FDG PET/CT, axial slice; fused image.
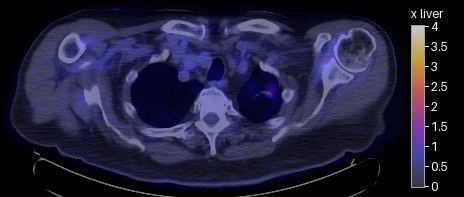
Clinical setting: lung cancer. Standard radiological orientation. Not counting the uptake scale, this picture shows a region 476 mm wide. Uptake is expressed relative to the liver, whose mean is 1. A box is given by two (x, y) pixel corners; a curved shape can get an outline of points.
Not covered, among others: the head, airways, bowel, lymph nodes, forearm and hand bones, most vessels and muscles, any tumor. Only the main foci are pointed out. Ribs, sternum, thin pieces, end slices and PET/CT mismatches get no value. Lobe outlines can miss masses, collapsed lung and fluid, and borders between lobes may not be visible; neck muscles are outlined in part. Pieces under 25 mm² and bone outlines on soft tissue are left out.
The slice passes through the thoracic inlet.
Left upper lobe, (238, 69)-(279, 120), mean uptake 0.3 times the liver's. The right upper lobe is at (132, 64)-(201, 126), mean uptake 0.3 times the liver's. Left thyroid lobe at (215, 43)-(231, 49). The left deep back muscles are at (217, 128)-(241, 149), mean uptake 0.3 times the liver's. The right deep back muscles are at (181, 130)-(207, 152), mean uptake 0.3 times the liver's. The left clavicle is at (239, 20)-(278, 32). Right clavicle (162, 21)-(204, 38): mean uptake 0.4 times the liver's. Left humerus (334, 28)-(375, 72): mean uptake 0.2 times the liver's. Right humerus (59, 33)-(85, 62): mean uptake 0.5 times the liver's. Left scapula outline (332, 56) (352, 77) (347, 82) (335, 84) (325, 95) (321, 108) (305, 124) (290, 128) (274, 140) (273, 137) (284, 126) (292, 122) (300, 123) (311, 115) (323, 93) (320, 64) (326, 57) and (314, 33)-(329, 52): mean uptake 0.4 times the liver's. Right scapula at outline (94, 85) (97, 86) (100, 103) (109, 123) (123, 135) (137, 139) (143, 145) (142, 148) (120, 137) (108, 125) (100, 106) (96, 102) (89, 103) (86, 100) (85, 88) (90, 89) and (81, 63)-(88, 68). Vertebrae (parts of three levels): (199, 88)-(226, 102) and outline (204, 103) (222, 104) (224, 116) (232, 122) (214, 137) (213, 154) (210, 153) (209, 139) (195, 124) (200, 122) (213, 127) (220, 118) (214, 111) (208, 111) (201, 117) and (183, 131)-(191, 137). Right ribs: (150, 50)-(167, 63) and (126, 71)-(136, 83) and (125, 103)-(135, 116) and (143, 121)-(193, 136). Left ribs: (260, 62)-(278, 75) and (281, 89)-(293, 102) and (227, 101)-(236, 113) and (268, 117)-(282, 128).